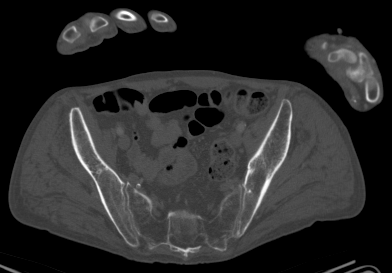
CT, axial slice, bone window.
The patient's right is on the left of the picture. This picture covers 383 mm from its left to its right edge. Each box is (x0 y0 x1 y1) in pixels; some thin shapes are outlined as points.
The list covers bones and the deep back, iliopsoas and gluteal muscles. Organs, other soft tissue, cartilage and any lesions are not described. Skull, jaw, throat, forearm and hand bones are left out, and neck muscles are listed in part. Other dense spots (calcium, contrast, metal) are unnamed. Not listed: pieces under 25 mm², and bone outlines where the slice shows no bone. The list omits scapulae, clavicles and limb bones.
Pelvis.
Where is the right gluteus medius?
Outline 46,117 51,120 48,157 66,177 94,195 99,201 97,206 81,202 64,192 35,192 26,185 25,163 35,130.
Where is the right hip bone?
Outline 72,107 79,107 94,148 124,183 122,191 130,212 134,245 129,245 118,233 100,200 94,180 75,154 69,128.
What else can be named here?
Left hip bone: outline 282,100 291,104 287,154 271,178 244,233 237,237 242,184 248,163 271,126
Left iliopsoas: outline 283,89 285,94 258,145 253,149 246,148 243,133 268,111
Left gluteus medius: outline 305,103 318,107 333,127 347,161 344,179 342,182 312,183 282,199 272,200 283,181 301,169 319,146 317,132 303,109
Left gluteus maximus: outline 335,183 348,186 342,205 280,223 256,242 240,248 243,238 283,204 322,184
Left gluteus minimus: outline 299,106 311,127 310,148 287,176 277,180 275,173 294,148 295,112
Sacrum: (125 184 241 256)
Right iliopsoas: outline 78,101 84,103 97,123 113,135 116,146 113,162 103,159 98,151
Right gluteus maximus: outline 28,193 57,198 91,213 121,238 121,245 109,245 93,234 69,228 34,211 26,202
Right gluteus minimus: outline 58,113 64,117 71,151 87,172 91,185 75,179 54,156 52,123